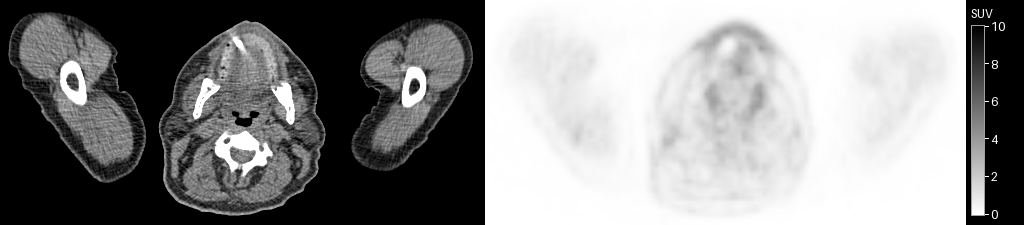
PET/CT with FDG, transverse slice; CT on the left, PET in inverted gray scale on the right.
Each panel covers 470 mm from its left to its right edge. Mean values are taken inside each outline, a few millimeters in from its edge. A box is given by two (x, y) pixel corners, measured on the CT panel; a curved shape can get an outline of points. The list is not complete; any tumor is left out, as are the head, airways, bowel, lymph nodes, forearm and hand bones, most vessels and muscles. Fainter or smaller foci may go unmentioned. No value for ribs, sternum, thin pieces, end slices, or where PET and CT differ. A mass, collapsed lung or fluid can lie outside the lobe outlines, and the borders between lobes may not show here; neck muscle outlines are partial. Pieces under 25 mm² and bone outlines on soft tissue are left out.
Level of the upper cervical spine.
| Structure | Location | Uptake |
|---|---|---|
| left humerus | (402, 67)-(425, 107) | mean SUV 0.6 |
| right humerus | (61, 61)-(86, 105) | mean SUV 0.9 |
| cervical vertebra | (215, 132)-(271, 175) | mean SUV 1.6 |
Focal uptake at the level of the upper neck, over 4 cm in front of the spine, at (245, 44)-(265, 77): SUV up to 4.1 here. Focal uptake at the level of the upper neck, left of the midline, in front of the spine, at (258, 83)-(279, 121): SUV up to 4.1 here. Increased uptake at the level of the upper neck, over 4 cm in front of the spine, near the midline covers (212, 25)-(285, 53) (SUV up to 3.8 here). A focus of increased uptake lies at the level of the upper neck, right of the midline, in front of the spine, at (220, 83)-(236, 113); SUV up to 3.7 here.